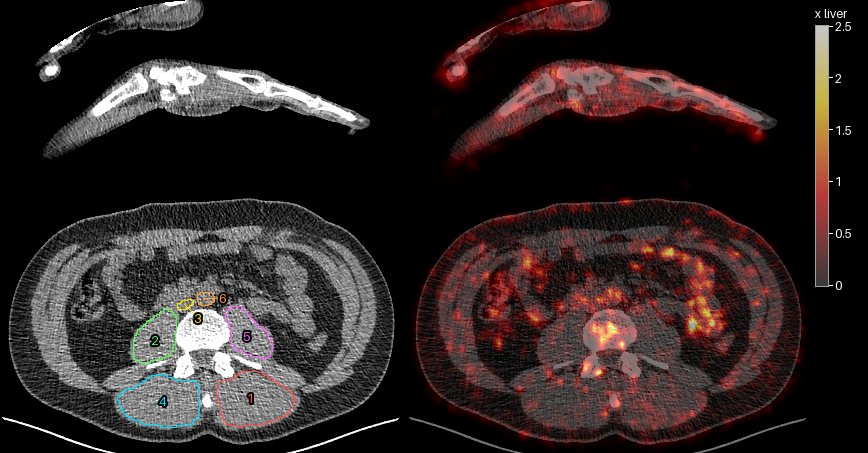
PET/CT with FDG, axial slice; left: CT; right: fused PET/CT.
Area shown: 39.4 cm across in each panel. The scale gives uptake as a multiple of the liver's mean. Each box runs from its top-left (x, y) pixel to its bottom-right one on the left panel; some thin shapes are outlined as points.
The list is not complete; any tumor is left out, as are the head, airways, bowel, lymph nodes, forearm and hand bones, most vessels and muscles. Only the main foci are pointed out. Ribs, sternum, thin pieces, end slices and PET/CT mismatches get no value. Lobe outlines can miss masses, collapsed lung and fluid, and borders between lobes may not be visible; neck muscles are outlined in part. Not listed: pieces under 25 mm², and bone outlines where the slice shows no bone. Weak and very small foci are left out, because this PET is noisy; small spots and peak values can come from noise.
Abdomen.
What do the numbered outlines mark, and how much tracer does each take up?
1: left deep back muscles, mean uptake 0.2 times the liver's
2: right psoas, mean uptake 0.1 times the liver's
3: inferior vena cava
4: right deep back muscles, mean uptake 0.1 times the liver's
5: left psoas, mean uptake 0.1 times the liver's
6: aorta
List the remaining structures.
Vertebrae (parts of two levels): (176, 309) to (228, 351) and (214, 352) to (233, 376) and (174, 355) to (190, 377) and (240, 358) to (261, 368) and (148, 361) to (162, 367) and (185, 365) to (193, 376) and (216, 365) to (225, 376) and (202, 394) to (210, 407); mean uptake 0.7 times the liver's